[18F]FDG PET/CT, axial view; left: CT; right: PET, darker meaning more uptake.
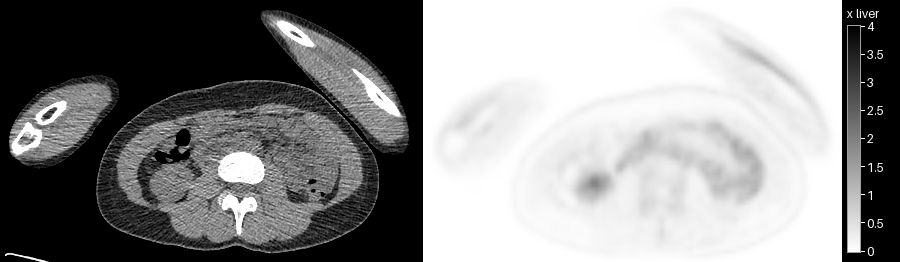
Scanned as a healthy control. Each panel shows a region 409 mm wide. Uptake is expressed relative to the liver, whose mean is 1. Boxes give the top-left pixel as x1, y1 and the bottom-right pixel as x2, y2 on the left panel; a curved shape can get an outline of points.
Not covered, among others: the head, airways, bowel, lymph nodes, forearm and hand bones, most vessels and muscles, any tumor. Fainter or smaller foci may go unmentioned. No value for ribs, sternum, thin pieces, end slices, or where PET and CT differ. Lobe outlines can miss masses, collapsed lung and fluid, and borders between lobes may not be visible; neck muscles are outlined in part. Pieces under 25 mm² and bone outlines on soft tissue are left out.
Abdominal level.
| Structure | Location | Uptake |
|---|---|---|
| right kidney | x1=149 y1=165 x2=192 y2=201 | about 1.2 x liver |
| aorta | x1=246 y1=139 x2=260 y2=152 | - |
| left paraspinal muscles | x1=246 y1=204 x2=305 y2=240 | about 0.2 x liver |
| right paraspinal muscles | x1=174 y1=204 x2=233 y2=239 | about 0.2 x liver |
| left psoas muscle | x1=266 y1=163 x2=285 y2=196 | about 0.2 x liver |
| right psoas muscle | x1=191 y1=163 x2=216 y2=194 | about 0.3 x liver |
| vertebra | x1=218 y1=152 x2=264 y2=183 and outline 228,195 236,198 238,204 249,197 253,197 256,203 254,210 244,212 240,221 240,233 237,233 234,211 230,206 221,206 | about 0.5 x liver |